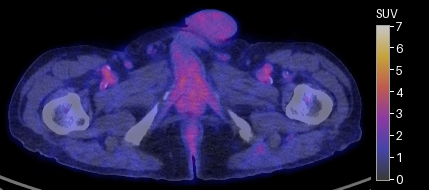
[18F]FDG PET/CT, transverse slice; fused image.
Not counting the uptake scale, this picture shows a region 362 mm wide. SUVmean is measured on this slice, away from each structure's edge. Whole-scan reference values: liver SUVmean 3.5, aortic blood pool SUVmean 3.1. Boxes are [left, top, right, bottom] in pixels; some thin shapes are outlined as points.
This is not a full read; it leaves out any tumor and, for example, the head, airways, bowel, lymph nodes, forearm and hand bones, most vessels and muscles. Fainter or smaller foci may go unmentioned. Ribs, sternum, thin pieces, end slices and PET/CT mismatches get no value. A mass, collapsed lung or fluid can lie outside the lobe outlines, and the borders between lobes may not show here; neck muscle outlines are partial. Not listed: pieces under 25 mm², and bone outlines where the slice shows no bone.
The slice passes through the pelvis.
Left gluteus maximus [230, 133, 324, 167]: SUVmean 1.2. Right gluteus maximus, [63, 141, 159, 169], SUVmean 1.1. The left inferior pubic (ischiopubic) ramus and ischium are at [229, 112, 251, 140]. Right inferior pubic (ischiopubic) ramus and ischium: outline 155,106 153,118 138,143 127,141 125,138 127,132. The left femur is at [286, 84, 332, 124], SUVmean 0.9. Right femur, [42, 93, 88, 134], SUVmean 0.9.